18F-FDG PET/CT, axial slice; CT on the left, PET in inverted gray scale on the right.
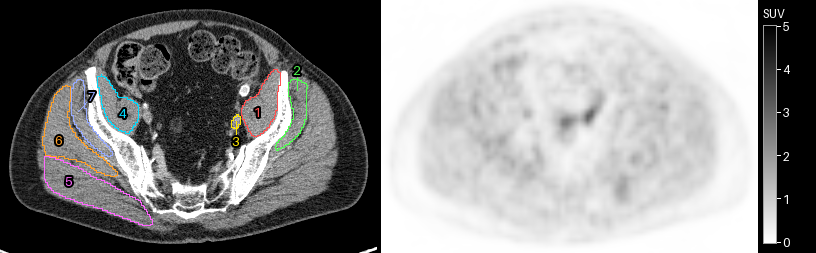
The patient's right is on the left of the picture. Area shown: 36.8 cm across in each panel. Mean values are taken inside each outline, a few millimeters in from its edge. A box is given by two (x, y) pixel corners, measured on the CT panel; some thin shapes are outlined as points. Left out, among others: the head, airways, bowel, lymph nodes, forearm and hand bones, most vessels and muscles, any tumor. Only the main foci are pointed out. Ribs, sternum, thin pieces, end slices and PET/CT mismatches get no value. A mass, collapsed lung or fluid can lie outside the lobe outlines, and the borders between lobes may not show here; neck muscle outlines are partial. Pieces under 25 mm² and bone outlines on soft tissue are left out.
Pelvic level.
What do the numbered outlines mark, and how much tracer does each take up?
1: left iliopsoas muscle, mean SUV 0.9
2: left gluteus minimus, mean SUV 0.8
3: left iliac vein
4: right iliopsoas muscle, mean SUV 0.9
5: right gluteus maximus, mean SUV 0.7
6: right gluteus medius, mean SUV 0.9
7: right gluteus minimus, mean SUV 1.1
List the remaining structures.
Left iliac artery: (239, 85)-(249, 95)
Right iliac artery: (142, 103)-(147, 108)
Right iliac vein: (142, 111)-(152, 122)
Left gluteus maximus: outline (321, 159) (329, 160) (330, 165) (323, 187) (276, 205) (247, 221) (234, 222) (231, 219) (234, 211) (248, 200); mean SUV 0.7
Left gluteus medius: (270, 85)-(332, 176); mean SUV 1.0
Left iliac bone: outline (282, 71) (287, 74) (289, 125) (270, 146) (266, 164) (249, 192) (236, 202) (234, 182) (244, 162) (245, 148) (263, 134) (278, 115); mean SUV 1.2
Right iliac bone: outline (88, 68) (95, 68) (96, 90) (104, 119) (140, 148) (146, 171) (140, 190) (131, 187) (128, 174) (119, 164) (113, 148) (90, 124) (85, 73); mean SUV 1.2
Sacrum: outline (142, 152) (150, 162) (153, 187) (165, 199) (173, 196) (173, 185) (178, 183) (194, 188) (204, 186) (204, 196) (210, 202) (224, 190) (222, 176) (239, 152) (243, 152) (233, 179) (235, 201) (224, 210) (204, 212) (193, 218) (182, 218) (173, 212) (153, 212) (142, 195) (147, 176); mean SUV 0.7